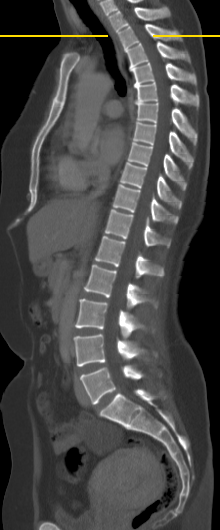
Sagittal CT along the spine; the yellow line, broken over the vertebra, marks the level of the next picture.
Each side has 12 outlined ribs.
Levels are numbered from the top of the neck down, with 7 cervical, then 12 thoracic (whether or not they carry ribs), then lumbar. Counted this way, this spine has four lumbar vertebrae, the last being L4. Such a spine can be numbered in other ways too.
The line crosses the T2 vertebral body.
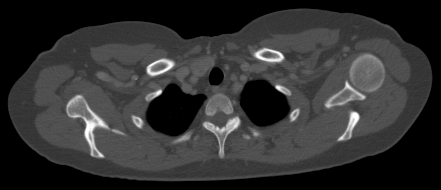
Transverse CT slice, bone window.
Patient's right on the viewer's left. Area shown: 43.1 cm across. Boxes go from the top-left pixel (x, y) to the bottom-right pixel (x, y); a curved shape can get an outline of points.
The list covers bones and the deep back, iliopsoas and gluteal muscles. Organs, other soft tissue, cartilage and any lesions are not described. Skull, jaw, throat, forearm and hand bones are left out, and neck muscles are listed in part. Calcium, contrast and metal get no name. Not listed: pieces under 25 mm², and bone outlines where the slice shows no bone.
T2 vertebra at outline (235, 118) (239, 121) (238, 128) (228, 133) (224, 141) (224, 157) (220, 157) (219, 139) (203, 126) (203, 122) (221, 129) (228, 122) (234, 122) and (205, 95) to (233, 115). Left 1st rib: (275, 84) to (290, 95). Left 2nd rib: (291, 108) to (299, 120). Left 3rd rib: (249, 129) to (262, 136). Right 1st rib at (145, 88) to (161, 100). Right 2nd rib: (132, 115) to (142, 128). Right 3rd rib at (174, 132) to (192, 143). The left clavicle is at (250, 47) to (283, 62). Right clavicle at (146, 57) to (177, 76). The left humerus is at (348, 54) to (384, 94). Left scapula: outline (347, 79) (367, 95) (350, 103) (359, 120) (351, 136) (338, 141) (345, 129) (347, 114) (342, 108) (328, 108) (325, 102) (344, 86). Right scapula: outline (76, 95) (81, 95) (111, 129) (117, 128) (125, 133) (123, 136) (112, 131) (97, 132) (95, 142) (103, 157) (91, 155) (84, 138) (85, 123) (79, 118) (71, 118) (66, 112) (68, 101). Left deep back muscles: (226, 135) to (253, 154). Right deep back muscles: (191, 133) to (216, 154).